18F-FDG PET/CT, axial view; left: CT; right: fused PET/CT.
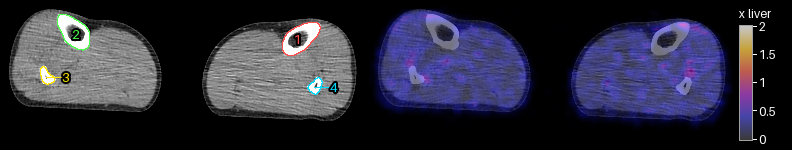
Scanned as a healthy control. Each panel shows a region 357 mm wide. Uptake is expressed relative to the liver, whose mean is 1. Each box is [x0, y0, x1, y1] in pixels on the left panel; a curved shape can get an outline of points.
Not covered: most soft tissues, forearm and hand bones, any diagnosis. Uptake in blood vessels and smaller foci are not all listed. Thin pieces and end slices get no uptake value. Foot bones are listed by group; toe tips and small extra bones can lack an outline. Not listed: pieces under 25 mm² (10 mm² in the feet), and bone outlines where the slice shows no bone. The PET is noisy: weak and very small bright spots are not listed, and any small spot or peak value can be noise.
Lower legs.
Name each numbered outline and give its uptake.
1: left tibia, mean uptake 0.1 times the liver's
2: right tibia, mean uptake 0.1 times the liver's
3: right fibula
4: left fibula